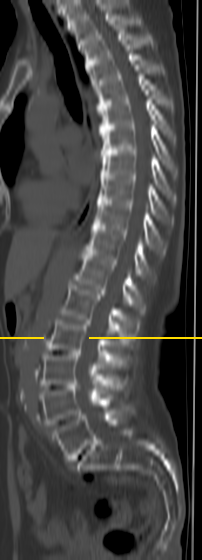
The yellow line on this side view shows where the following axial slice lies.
The line runs through the body of L2.
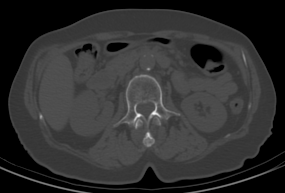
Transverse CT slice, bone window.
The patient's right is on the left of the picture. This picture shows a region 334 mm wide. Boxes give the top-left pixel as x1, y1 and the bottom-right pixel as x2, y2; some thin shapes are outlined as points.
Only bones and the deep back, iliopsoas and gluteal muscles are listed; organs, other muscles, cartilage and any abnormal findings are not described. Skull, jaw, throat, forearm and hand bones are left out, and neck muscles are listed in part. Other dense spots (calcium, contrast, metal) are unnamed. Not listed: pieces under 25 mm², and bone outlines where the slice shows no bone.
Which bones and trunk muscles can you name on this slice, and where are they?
The part of L1 is at x1=143 y1=133 x2=153 y2=146 and x1=136 y1=120 x2=141 y2=126. The L2 vertebra is at x1=114 y1=75 x2=179 y2=126. The right 11th rib is at x1=39 y1=114 x2=43 y2=122. Left deep back muscles: x1=155 y1=121 x2=202 y2=159. The right deep back muscles are at x1=92 y1=130 x2=141 y2=165. Left psoas at x1=167 y1=90 x2=171 y2=105. Right psoas at x1=118 y1=100 x2=123 y2=113.